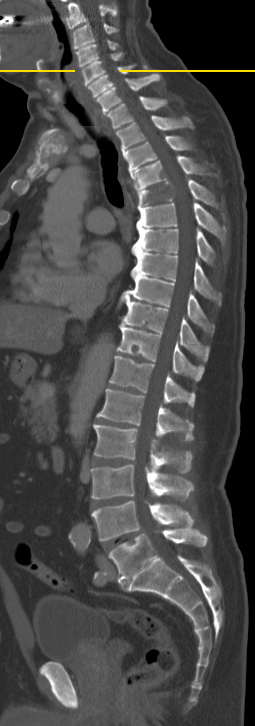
The yellow line on this side view shows where the following axial slice lies.
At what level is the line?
Level: C5.
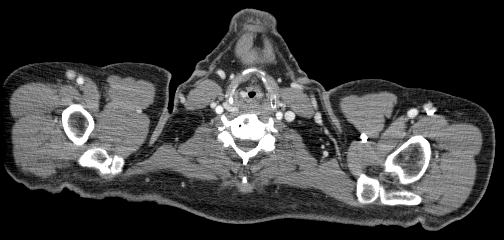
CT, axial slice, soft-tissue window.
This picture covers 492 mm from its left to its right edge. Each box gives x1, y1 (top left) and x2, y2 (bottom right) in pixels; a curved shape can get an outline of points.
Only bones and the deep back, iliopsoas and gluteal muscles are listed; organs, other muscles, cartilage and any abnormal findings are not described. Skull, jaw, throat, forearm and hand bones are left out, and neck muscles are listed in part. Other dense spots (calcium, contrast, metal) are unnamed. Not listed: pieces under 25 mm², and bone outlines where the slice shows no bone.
C5 at x1=218 y1=116 x2=275 y2=138. The part of C6 is at outline 221,133 228,134 235,147 242,152 257,148 259,142 267,136 274,137 274,148 261,148 244,164 233,146 224,145 218,138. The left clavicle is at x1=355 y1=175 x2=378 y2=202. Right clavicle at x1=110 y1=156 x2=123 y2=174. Left humerus at x1=382 y1=136 x2=429 y2=187. The right humerus is at x1=62 y1=104 x2=94 y2=146. Left scapula: x1=379 y1=184 x2=420 y2=205. Right scapula: x1=78 y1=149 x2=111 y2=173. The left paraspinal muscles (part) are at x1=252 y1=155 x2=280 y2=182. Right paraspinal muscles (part) at x1=206 y1=154 x2=233 y2=176.